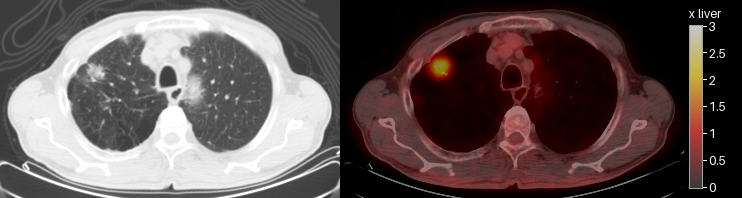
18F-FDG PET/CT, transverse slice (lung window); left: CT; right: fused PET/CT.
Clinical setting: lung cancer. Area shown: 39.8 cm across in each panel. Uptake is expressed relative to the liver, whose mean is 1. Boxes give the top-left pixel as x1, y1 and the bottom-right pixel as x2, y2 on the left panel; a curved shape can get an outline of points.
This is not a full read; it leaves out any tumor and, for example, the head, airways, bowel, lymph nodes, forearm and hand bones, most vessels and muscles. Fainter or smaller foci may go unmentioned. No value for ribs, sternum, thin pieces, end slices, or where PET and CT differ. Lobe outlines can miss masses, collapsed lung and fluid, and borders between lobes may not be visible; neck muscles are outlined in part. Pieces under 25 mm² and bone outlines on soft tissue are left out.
Thoracic level.
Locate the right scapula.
Outline 41,118 47,118 50,121 52,139 56,143 67,148 85,162 106,163 109,173 107,174 101,167 96,165 77,170 79,166 77,159 68,150 54,144 50,140 49,131 35,122 36,119.
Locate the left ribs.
At x1=227 y1=31 x2=251 y2=47 and x1=269 y1=67 x2=278 y2=86 and outline 271,113 273,116 274,114 274,118 268,131 257,145 249,149 250,143 257,136.
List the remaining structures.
Left paraspinal muscles: x1=175 y1=152 x2=199 y2=170; about 0.4 x liver
Left scapula: outline 291,120 300,120 302,124 287,133 286,142 281,147 271,150 259,159 257,170 243,165 234,165 226,171 230,163 250,162 269,149 279,146 284,141 287,124
Upper lobe of the right lung: x1=67 y1=34 x2=168 y2=151; about 0.2 x liver
Right paraspinal muscles: x1=139 y1=150 x2=166 y2=170; about 0.4 x liver
Right ribs: x1=90 y1=35 x2=116 y2=53 and x1=63 y1=60 x2=76 y2=75 and x1=59 y1=91 x2=68 y2=114 and outline 79,138 97,151 112,154 125,153 145,143 150,144 132,158 107,160 87,151 79,142
Vertebrae (parts of two levels): x1=164 y1=106 x2=181 y2=113 and x1=155 y1=112 x2=192 y2=166; about 0.6 x liver
Sternum: x1=142 y1=16 x2=198 y2=28
Upper lobe of the left lung: x1=178 y1=32 x2=272 y2=151; about 0.2 x liver
There is a focus of increased uptake in the right lung field, in or next to the upper lobe of the right lung (up to 2.4 x liver), at x1=86 y1=58 x2=105 y2=76.